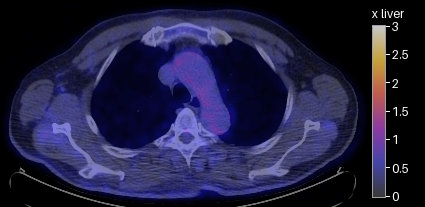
FDG PET/CT, axial slice; PET fused with CT.
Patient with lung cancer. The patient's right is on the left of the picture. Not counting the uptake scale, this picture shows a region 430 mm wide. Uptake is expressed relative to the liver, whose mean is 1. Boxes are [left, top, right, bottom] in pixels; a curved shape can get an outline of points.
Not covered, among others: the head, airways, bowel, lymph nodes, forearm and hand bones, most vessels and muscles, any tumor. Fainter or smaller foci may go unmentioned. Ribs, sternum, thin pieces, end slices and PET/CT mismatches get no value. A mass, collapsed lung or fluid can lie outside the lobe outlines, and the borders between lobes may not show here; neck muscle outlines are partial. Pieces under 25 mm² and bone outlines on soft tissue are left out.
Chest.
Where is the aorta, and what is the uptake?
At [176, 52, 230, 133]; about 0.7 x liver.
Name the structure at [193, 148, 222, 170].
Left paraspinal muscles, about 0.4 x liver.
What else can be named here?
Sternum: [160, 23, 210, 42]
Left scapula: outline 306,120 318,122 318,128 310,129 301,143 283,158 282,165 287,172 281,175 270,172 256,174 250,178 250,170 273,165 302,138
Left ribs: [257, 47, 274, 69] and [284, 95, 291, 120] and [200, 126, 210, 135] and [250, 137, 277, 153]
Vertebrae (parts of two levels): [178, 108, 193, 117] and outline 177,120 184,123 195,121 198,136 211,141 207,145 198,146 188,163 178,149 161,146 174,136
Lower lobe of the left lung: [232, 142, 246, 145]
Right ribs: [95, 51, 116, 83] and [87, 116, 97, 133] and [104, 146, 136, 157]
Upper lobe of the left lung: [204, 42, 286, 145]; about 0.2 x liver
Right paraspinal muscles: [152, 149, 184, 172]; about 0.4 x liver
Upper lobe of the right lung: [93, 43, 180, 147]; about 0.2 x liver
Right scapula: outline 65,122 70,125 71,135 76,143 94,161 121,170 123,177 104,171 97,171 90,177 81,175 79,171 85,164 83,155 64,133 53,130 54,123; about 0.5 x liver